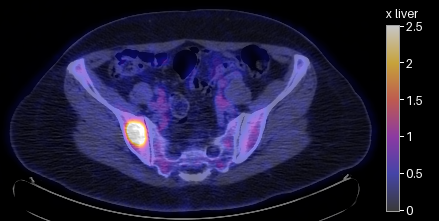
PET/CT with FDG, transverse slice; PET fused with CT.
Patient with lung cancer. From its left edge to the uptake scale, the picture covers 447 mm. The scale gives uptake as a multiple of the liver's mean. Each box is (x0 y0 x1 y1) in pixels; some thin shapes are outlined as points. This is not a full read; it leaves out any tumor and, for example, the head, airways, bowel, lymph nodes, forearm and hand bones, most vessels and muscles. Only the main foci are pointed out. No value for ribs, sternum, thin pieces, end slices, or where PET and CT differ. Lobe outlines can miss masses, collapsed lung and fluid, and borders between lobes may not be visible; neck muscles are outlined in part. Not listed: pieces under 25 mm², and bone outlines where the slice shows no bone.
The slice passes through the pelvis.
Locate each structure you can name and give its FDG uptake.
Left iliac artery at (219 80 224 86). Left iliac vein: (217 100 233 111). Right iliac vein: (149 103 160 109). Left gluteus maximus outline 301,121 305,125 306,138 296,151 252,175 240,179 230,177 233,170 257,157 273,140: about 0.2 x liver. Right gluteus maximus, outline 79,123 87,125 103,141 151,169 161,182 148,183 93,156 76,137, about 0.3 x liver. The left gluteus medius is at outline 310,74 314,80 314,88 307,108 264,140 266,125 272,113, about 0.3 x liver. Right gluteus medius, outline 67,85 78,89 89,102 113,121 120,131 120,144 105,137 79,115 66,96, about 0.3 x liver. The right gluteus minimus is at (80 88 98 104). Left iliopsoas muscle outline 289,69 291,75 288,84 258,109 252,110 246,103 232,103 224,95 225,84 232,78 238,78 248,89 252,103 270,83 281,79: about 0.3 x liver. Right iliopsoas muscle, (92 77 152 113), about 0.4 x liver. Left iliac bone, outline 296,55 308,60 305,72 267,114 260,139 252,152 243,161 236,163 243,116 266,107 285,89 293,75, about 0.7 x liver. Right iliac bone outline 81,59 90,81 104,99 123,112 143,118 149,151 148,164 128,147 115,114 92,96 68,70 69,64: about 0.7 x liver away from the focus. Sacrum, outline 237,117 241,118 237,151 234,161 228,164 225,171 212,168 203,179 186,180 179,175 181,171 196,174 204,166 181,165 165,176 152,165 146,120 155,126 164,140 164,156 174,161 183,152 201,149 205,150 207,157 217,157 220,149 213,142 225,133 228,124, about 0.7 x liver.
A focus of increased uptake lies in the right iliac bone, at (126 122 145 144); peak above the display maximum of 2.5 x liver.